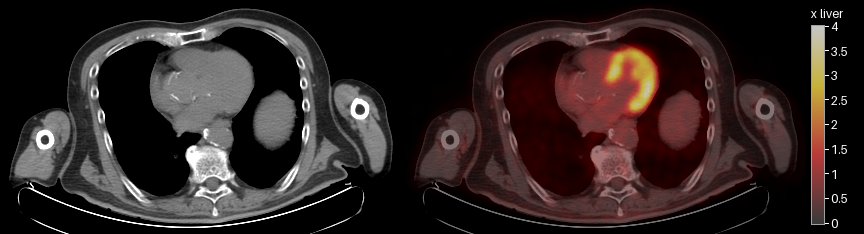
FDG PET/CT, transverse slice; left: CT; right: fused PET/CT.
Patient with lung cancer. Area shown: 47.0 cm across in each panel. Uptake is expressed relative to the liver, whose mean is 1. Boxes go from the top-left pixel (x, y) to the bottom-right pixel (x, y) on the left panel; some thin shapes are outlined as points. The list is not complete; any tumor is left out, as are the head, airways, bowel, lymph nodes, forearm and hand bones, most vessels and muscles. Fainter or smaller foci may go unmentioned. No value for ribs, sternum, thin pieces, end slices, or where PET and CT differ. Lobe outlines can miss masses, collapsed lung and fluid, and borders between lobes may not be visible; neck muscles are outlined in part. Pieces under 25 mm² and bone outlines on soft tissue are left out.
Lower chest and upper abdomen.
[{"structure": "lower lobe of the left lung", "location": "(230, 91) to (302, 188)", "uptake": "about 0.4 x liver"}, {"structure": "lower lobe of the right lung", "location": "(112, 119) to (198, 195)", "uptake": "about 0.4 x liver"}, {"structure": "middle lobe of the right lung", "location": "(99, 45) to (165, 136)", "uptake": "about 0.4 x liver"}, {"structure": "upper lobe of the left lung", "location": "(214, 27) to (301, 102)", "uptake": "about 0.2 x liver"}, {"structure": "upper lobe of the right lung", "location": "outline (145, 41) (158, 44) (122, 68) (111, 78) (103, 93) (99, 93) (99, 75) (104, 62) (120, 50)", "uptake": "about 0.2 x liver"}, {"structure": "spleen", "location": "(255, 94) to (290, 144)"}, {"structure": "heart muscle", "location": "outline (226, 49) (240, 52) (251, 67) (250, 90) (244, 101) (230, 111) (225, 107) (236, 98) (242, 86) (242, 71) (238, 63) (229, 57) (222, 58) (209, 78) (199, 77) (210, 59)", "uptake": "about 3.0 x liver"}, {"structure": "left atrium", "location": "(176, 92) to (223, 128)", "uptake": "about 0.8 x liver"}, {"structure": "right atrium", "location": "(148, 69) to (178, 112)", "uptake": "about 0.7 x liver"}, {"structure": "left ventricle", "location": "(198, 58) to (242, 106)", "uptake": "about 1.4 x liver"}, {"structure": "right ventricle", "location": "(175, 48) to (214, 73)", "uptake": "about 0.8 x liver"}, {"structure": "aorta", "location": "(165, 72) to (190, 97) and (206, 122) to (233, 147)", "uptake": "about 0.7 x liver"}, {"structure": "left paraspinal muscles", "location": "(219, 195) to (259, 211)", "uptake": "about 0.3 x liver"}, {"structure": "right paraspinal muscles", "location": "(177, 199) to (210, 213)", "uptake": "about 0.3 x liver"}, {"structure": "left humerus", "location": "(351, 99) to (369, 119)", "uptake": "about 0.2 x liver"}, {"structure": "right humerus", "location": "(37, 130) to (53, 149)", "uptake": "about 0.2 x liver"}, {"structure": "sternum", "location": "(176, 29) to (206, 44)"}, {"structure": "vertebrae (parts of two levels)", "location": "(193, 148) to (228, 182) and (195, 186) to (231, 201) and (213, 209) to (216, 214)", "uptake": "about 0.6 x liver"}, {"structure": "right ribs", "location": "(106, 44) to (123, 56) and (90, 65) to (97, 76) and (91, 87) to (97, 98) and (98, 110) to (104, 122) and (105, 133) to (111, 153) and (123, 179) to (148, 202)"}, {"structure": "left ribs", "location": "(268, 31) to (286, 44) and (296, 58) to (304, 68) and (300, 78) to (306, 89) and (302, 99) to (309, 111) and (302, 125) to (308, 143) and (278, 166) to (298, 190)"}]